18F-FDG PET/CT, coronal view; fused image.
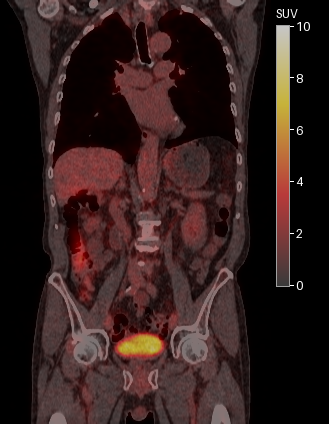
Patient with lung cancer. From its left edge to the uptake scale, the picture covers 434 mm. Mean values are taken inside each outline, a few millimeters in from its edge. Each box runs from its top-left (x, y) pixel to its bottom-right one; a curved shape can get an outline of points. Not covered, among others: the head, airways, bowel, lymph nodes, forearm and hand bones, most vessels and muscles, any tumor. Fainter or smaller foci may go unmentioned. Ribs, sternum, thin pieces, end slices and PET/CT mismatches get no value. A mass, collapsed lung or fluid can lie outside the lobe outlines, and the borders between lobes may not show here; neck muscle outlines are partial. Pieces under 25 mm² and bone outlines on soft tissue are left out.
The plane lies in the middle of the trunk.
[{"structure": "left adrenal", "location": "(164, 180) to (176, 192)"}, {"structure": "right adrenal", "location": "(115, 173) to (125, 190)"}, {"structure": "bladder", "location": "(115, 334) to (163, 357)", "uptake": "SUV up to 8.2 here"}, {"structure": "left kidney", "location": "(181, 203) to (205, 249)", "uptake": "mean SUV 1.5"}, {"structure": "liver", "location": "(53, 146) to (123, 205)", "uptake": "mean SUV 1.8"}, {"structure": "lower lobe of the left lung", "location": "(166, 75) to (236, 145)", "uptake": "mean SUV 0.3"}, {"structure": "lower lobe of the right lung", "location": "(53, 90) to (139, 160)", "uptake": "mean SUV 0.3"}, {"structure": "middle lobe of the right lung", "location": "(63, 71) to (122, 100)", "uptake": "mean SUV 0.3"}, {"structure": "upper lobe of the left lung", "location": "(159, 11) to (227, 110)", "uptake": "mean SUV 0.3"}, {"structure": "upper lobe of the right lung", "location": "(67, 13) to (134, 76)", "uptake": "mean SUV 0.3"}, {"structure": "pancreas", "location": "(181, 189) to (213, 198)", "uptake": "mean SUV 1.1"}, {"structure": "stomach with its contents", "location": "(163, 143) to (208, 188)", "uptake": "mean SUV 0.8"}, {"structure": "right lobe of the thyroid", "location": "(133, 15) to (136, 23)"}, {"structure": "heart muscle", "location": "(173, 122) to (185, 134)"}, {"structure": "left atrium", "location": "(129, 86) to (172, 128)", "uptake": "mean SUV 1.4"}, {"structure": "aorta", "location": "(137, 137) to (158, 194) and (150, 34) to (170, 52)", "uptake": "mean SUV 1.6"}, {"structure": "left common iliac artery", "location": "(147, 272) to (155, 294)"}, {"structure": "left iliac artery", "location": "(171, 313) to (175, 320)"}, {"structure": "right iliac artery", "location": "(126, 283) to (138, 294) and (106, 315) to (109, 320)", "uptake": "mean SUV 1.6"}, {"structure": "left common iliac vein", "location": "(138, 276) to (144, 286)"}, {"structure": "left external iliac vein", "location": "(168, 321) to (175, 329)"}, {"structure": "right common iliac vein", "location": "(128, 274) to (137, 282)"}, {"structure": "right iliac vein", "location": "(105, 321) to (111, 329)"}, {"structure": "IVC", "location": "(130, 257) to (136, 267)"}, {"structure": "pulmonary artery", "location": "(118, 69) to (151, 87) and (154, 64) to (172, 76)", "uptake": "mean SUV 1.4"}, {"structure": "left gluteus medius", "location": "(220, 283) to (235, 339)", "uptake": "mean SUV 0.6"}, {"structure": "right gluteus medius", "location": "(42, 300) to (56, 342)", "uptake": "mean SUV 0.6"}, {"structure": "left gluteus minimus", "location": "(210, 293) to (225, 342)", "uptake": "mean SUV 0.6"}, {"structure": "right gluteus minimus", "location": "(54, 289) to (66, 340)", "uptake": "mean SUV 0.6"}, {"structure": "left iliopsoas muscle", "location": "(172, 268) to (214, 324) and (201, 355) to (214, 378)", "uptake": "mean SUV 0.6"}, {"structure": "left psoas muscle", "location": "(167, 251) to (169, 256)"}, {"structure": "right iliopsoas muscle", "location": "outline (119, 268) (121, 269) (113, 291) (113, 297) (109, 302) (102, 325) (97, 329) (90, 329) (83, 322) (71, 296) (86, 310) (91, 310) (102, 285) (110, 274) (116, 272) and (65, 360) to (78, 378)", "uptake": "mean SUV 0.7"}, {"structure": "left iliac bone and acetabulum", "location": "outline (224, 266) (231, 272) (232, 277) (217, 289) (210, 302) (207, 315) (207, 337) (205, 339) (192, 337) (187, 340) (182, 350) (181, 346) (179, 354) (175, 357) (170, 348) (173, 330) (176, 326) (190, 326) (196, 322) (201, 306) (210, 294) (215, 280)", "uptake": "mean SUV 0.7"}, {"structure": "left pubis", "location": "(148, 368) to (156, 389)", "uptake": "mean SUV 1.1"}, {"structure": "right iliac bone and acetabulum", "location": "outline (52, 272) (59, 274) (67, 294) (80, 315) (82, 325) (87, 330) (88, 328) (90, 330) (98, 328) (105, 332) (109, 343) (108, 354) (105, 359) (100, 359) (86, 342) (73, 339) (65, 298) (48, 282)", "uptake": "mean SUV 0.6"}, {"structure": "right pubis", "location": "(123, 370) to (131, 389)"}, {"structure": "right clavicle", "location": "(89, 0) to (97, 8)"}, {"structure": "left femur", "location": "(181, 338) to (207, 363) and (211, 403) to (229, 423)", "uptake": "mean SUV 0.4"}, {"structure": "right femur", "location": "(73, 341) to (96, 365) and (49, 411) to (65, 423)", "uptake": "mean SUV 0.4"}, {"structure": "left humerus", "location": "(226, 0) to (244, 5)"}, {"structure": "right humerus", "location": "(38, 0) to (58, 18)", "uptake": "mean SUV 0.5"}, {"structure": "vertebrae (parts of three levels)", "location": "(140, 2) to (153, 8) and (139, 220) to (155, 239) and (140, 246) to (151, 250)"}, {"structure": "right ribs", "location": "(101, 9) to (111, 18) and (83, 26) to (92, 35) and (71, 41) to (78, 48) and (63, 56) to (69, 65) and (59, 75) to (64, 83) and (57, 92) to (62, 102) and (54, 113) to (59, 125) and (48, 141) to (53, 153) and (48, 167) to (51, 177) and (51, 195) to (54, 205)"}, {"structure": "left ribs", "location": "(182, 6) to (191, 12) and (201, 19) to (211, 25) and (214, 34) to (221, 38) and (222, 47) to (228, 55) and (226, 64) to (232, 74) and (229, 83) to (235, 91) and (231, 103) to (235, 115) and (234, 129) to (240, 142) and (236, 154) to (240, 164) and (237, 182) to (240, 190) and (236, 212) to (238, 217)"}]